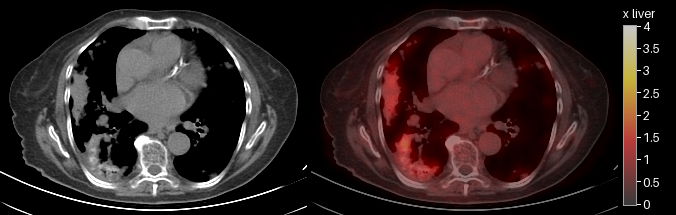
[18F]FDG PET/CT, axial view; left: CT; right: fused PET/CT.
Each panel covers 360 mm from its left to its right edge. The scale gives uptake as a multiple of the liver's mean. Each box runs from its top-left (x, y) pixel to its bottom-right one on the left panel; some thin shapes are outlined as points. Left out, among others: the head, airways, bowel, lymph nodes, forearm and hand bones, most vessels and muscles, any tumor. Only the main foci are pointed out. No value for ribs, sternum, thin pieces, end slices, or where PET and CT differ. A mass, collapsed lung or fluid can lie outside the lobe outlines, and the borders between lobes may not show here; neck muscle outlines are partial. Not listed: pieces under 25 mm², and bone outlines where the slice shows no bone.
Chest.
Outlined structures:
- Left lower lobe: (175, 110) to (243, 179); mean uptake 0.2 times the liver's
- Left upper lobe: (189, 67) to (245, 115) and outline (184, 29) (198, 37) (211, 36) (229, 54) (212, 55) (204, 62) (195, 38) (189, 39) (176, 31) (181, 32); mean uptake 0.2 times the liver's
- Myocardium: (186, 73) to (197, 86)
- Left atrium: (129, 86) to (181, 122); mean uptake 0.8 times the liver's
- Aorta: (125, 50) to (153, 77) and (168, 132) to (190, 155); mean uptake 0.7 times the liver's
- Junction of the right ventricular outflow tract and the main pulmonary artery: (151, 38) to (181, 66); mean uptake 0.7 times the liver's
- Left deep back muscles: (158, 183) to (182, 193)
- Right deep back muscles: (124, 182) to (151, 194)
- Left scapula: (246, 123) to (264, 148)
- Right scapula: (49, 127) to (68, 156)
- Sternum: (145, 18) to (171, 28)
- Vertebrae (parts of two levels): (130, 139) to (178, 187) and (153, 184) to (156, 194); mean uptake 0.7 times the liver's
- Right ribs: (79, 39) to (94, 53) and (66, 66) to (71, 78) and (65, 88) to (69, 103) and (67, 118) to (72, 146) and (84, 169) to (119, 188)
- Left ribs: (227, 49) to (239, 69) and (244, 82) to (249, 92) and (246, 100) to (250, 114) and (237, 124) to (244, 150) and (192, 173) to (222, 187)
Focal uptake in the chest, right of the midline, at (87, 136) to (98, 151): peak uptake 1.8 times the liver's mean. Focal uptake in the chest, right of the midline, at (78, 75) to (83, 87): peak uptake 1.5 times the liver's mean. A focus of increased uptake lies in the chest, right of the midline, at (77, 97) to (83, 111); peak uptake 1.4 times the liver's mean. There is a focus of increased uptake in the chest, right of the midline (peak uptake 1.4 times the liver's mean), at (117, 166) to (124, 170).